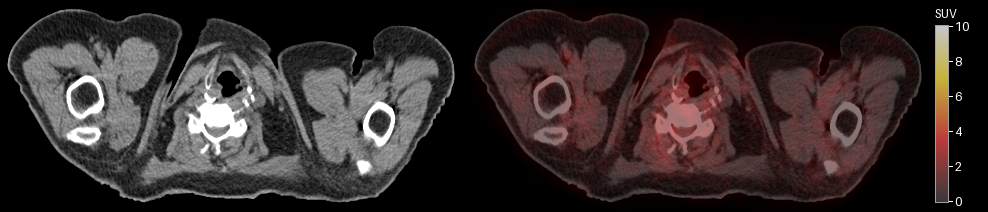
[18F]FDG PET/CT, transverse slice; CT on the left, PET fused with CT on the right.
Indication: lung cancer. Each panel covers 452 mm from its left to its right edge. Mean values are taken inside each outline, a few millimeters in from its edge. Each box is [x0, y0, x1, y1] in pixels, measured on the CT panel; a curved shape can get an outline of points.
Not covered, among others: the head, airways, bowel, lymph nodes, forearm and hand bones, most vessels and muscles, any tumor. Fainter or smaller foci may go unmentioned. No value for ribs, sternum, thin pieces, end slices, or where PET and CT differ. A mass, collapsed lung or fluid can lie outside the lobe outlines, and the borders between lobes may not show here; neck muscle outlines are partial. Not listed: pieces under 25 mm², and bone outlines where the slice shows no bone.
Level of the middle cervical spine.
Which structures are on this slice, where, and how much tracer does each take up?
Left humerus [364, 101, 394, 145]: SUVmean 0.5. The right humerus is at [67, 75, 103, 118], SUVmean 0.7. Left scapula: [358, 161, 369, 172]. Right scapula [68, 127, 99, 143]: SUVmean 0.9. Cervical vertebrae (parts of two levels), [209, 104, 228, 123] and outline 203,104 208,104 210,119 217,124 229,109 231,112 237,110 233,113 233,122 243,120 247,126 245,131 240,135 226,135 216,143 202,131 192,132 189,115 202,121 198,109 and [201, 144, 208, 152] and [215, 144, 219, 152], SUVmean 1.7.